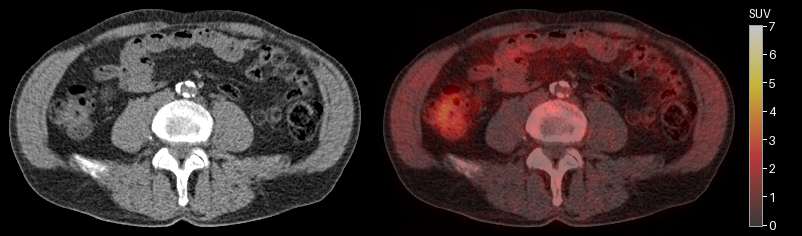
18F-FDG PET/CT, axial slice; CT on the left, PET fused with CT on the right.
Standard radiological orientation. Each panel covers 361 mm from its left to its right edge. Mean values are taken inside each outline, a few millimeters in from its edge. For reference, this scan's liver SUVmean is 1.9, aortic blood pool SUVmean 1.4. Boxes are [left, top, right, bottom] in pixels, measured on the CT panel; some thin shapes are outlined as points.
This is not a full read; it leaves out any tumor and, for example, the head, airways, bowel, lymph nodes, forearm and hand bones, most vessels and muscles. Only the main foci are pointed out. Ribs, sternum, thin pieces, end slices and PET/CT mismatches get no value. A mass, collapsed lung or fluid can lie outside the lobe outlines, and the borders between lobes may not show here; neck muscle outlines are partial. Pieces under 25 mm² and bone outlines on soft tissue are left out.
Lower abdomen, at the iliac crests.
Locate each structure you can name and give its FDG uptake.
| Structure | Location | Uptake |
|---|---|---|
| right common iliac artery | [176, 84, 184, 92] | - |
| left deep back muscles | [192, 166, 252, 214] | SUVmean 0.6 |
| right deep back muscles | [113, 167, 174, 215] | SUVmean 0.5 |
| left psoas | [213, 101, 251, 149] | SUVmean 0.7 |
| right psoas | [115, 99, 152, 149] | SUVmean 0.7 |
| right ilium | [71, 155, 107, 177] | - |
| vertebrae (parts of two levels) | [152, 99, 212, 141] and [152, 149, 167, 166] and [195, 149, 209, 165] and outline 167,155 177,162 177,169 181,172 187,159 193,155 203,162 201,168 195,168 187,175 187,201 184,205 179,203 178,176 171,169 159,166 159,161 | SUVmean 1.1 |